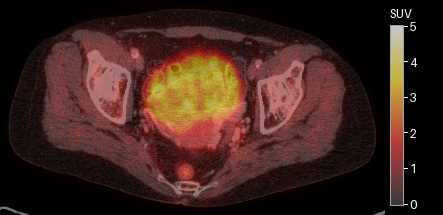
[18F]FDG PET/CT, transverse slice; PET fused with CT.
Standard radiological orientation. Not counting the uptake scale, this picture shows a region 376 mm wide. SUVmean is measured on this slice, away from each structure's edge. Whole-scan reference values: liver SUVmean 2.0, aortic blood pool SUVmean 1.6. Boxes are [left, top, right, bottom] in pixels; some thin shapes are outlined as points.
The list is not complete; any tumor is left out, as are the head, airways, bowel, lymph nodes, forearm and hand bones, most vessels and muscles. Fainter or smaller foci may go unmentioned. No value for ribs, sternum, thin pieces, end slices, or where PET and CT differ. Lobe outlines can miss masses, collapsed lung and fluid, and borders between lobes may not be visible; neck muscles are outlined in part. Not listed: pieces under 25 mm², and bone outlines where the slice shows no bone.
Pelvis.
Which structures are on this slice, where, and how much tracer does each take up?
Anatomy and uptake:
Urinary bladder: [153, 71, 229, 120]; peak SUV 4.3 in this picture
Left external iliac or femoral artery: [255, 59, 261, 67]
Right external iliac or femoral artery: [131, 48, 138, 58]
Left external iliac or femoral vein: [247, 65, 257, 79]
Right external iliac or femoral vein: [135, 55, 144, 70]
Left gluteus maximus: outline 330,128 334,128 331,147 321,155 279,165 235,187 225,185 225,179 233,169 265,149 306,139; SUVmean 0.6
Right gluteus maximus: outline 48,106 62,119 101,132 137,152 163,188 147,184 103,156 51,141 45,130; SUVmean 0.6
Left gluteus medius: [282, 68, 340, 138]; SUVmean 0.8
Right gluteus medius: [47, 54, 81, 121]; SUVmean 0.7
Left gluteus minimus: outline 312,63 318,66 314,104 303,118 282,130 304,98 307,69; SUVmean 0.8
Right gluteus minimus: [67, 51, 97, 113]; SUVmean 0.7
Left iliopsoas: [259, 45, 309, 74]; SUVmean 0.7
Right iliopsoas: [82, 32, 130, 67]; SUVmean 0.8
Left ilium and acetabulum: [258, 60, 303, 133]; SUVmean 1.0
Right ilium and acetabulum: [87, 51, 130, 124]; SUVmean 1.0
Sacrum: outline 158,176 161,176 163,177 164,181 165,182 169,183 170,185 175,185 176,183 178,182 194,182 195,183 198,183 198,184 201,186 206,186 207,185 210,185 211,183 214,183 215,182 215,184 214,185 210,185 209,187 205,187 203,189 203,190 199,191 197,195 193,195 193,192 195,191 194,190 182,190 181,191 181,193 176,193 176,191 174,188 171,187 171,186 169,184 168,184 167,182 161,181 161,180 158,178